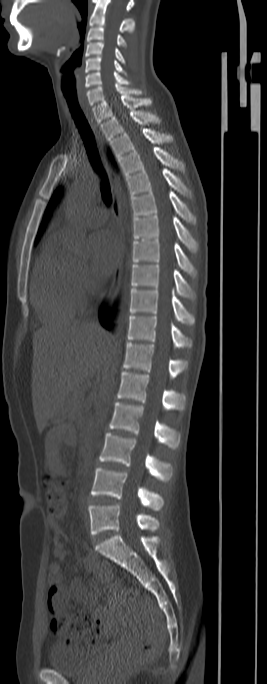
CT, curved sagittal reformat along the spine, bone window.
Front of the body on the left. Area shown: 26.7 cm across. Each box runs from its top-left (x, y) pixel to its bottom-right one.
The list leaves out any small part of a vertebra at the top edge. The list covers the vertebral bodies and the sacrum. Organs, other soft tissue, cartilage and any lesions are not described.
The C2 vertebra is at (89, 0) to (110, 25) (cut by the top edge). The C3 vertebra is at (88, 26) to (104, 39). C4: (87, 43) to (102, 53). C5: (86, 59) to (99, 69). C6: (87, 73) to (101, 83). The C7 vertebra is at (88, 89) to (103, 101). T1: (94, 104) to (110, 119). The T2 vertebra is at (102, 120) to (121, 137). T3: (111, 136) to (131, 155). T4 at (120, 153) to (142, 172). T5: (127, 173) to (150, 191). The T6 vertebra is at (131, 194) to (155, 214). The T7 vertebra is at (133, 218) to (157, 237). T8: (133, 241) to (159, 259). The T9 vertebra is at (131, 265) to (157, 285). T10: (130, 290) to (157, 311). The T11 vertebra is at (128, 316) to (155, 339). T12 at (124, 344) to (153, 369). L1 at (118, 372) to (147, 400). The L2 vertebra is at (111, 403) to (143, 430). The L3 vertebra is at (101, 436) to (134, 463). The L4 vertebra is at (92, 468) to (126, 496). L5: (89, 506) to (118, 532). The sacrum and coccyx are at (95, 534) to (179, 671).